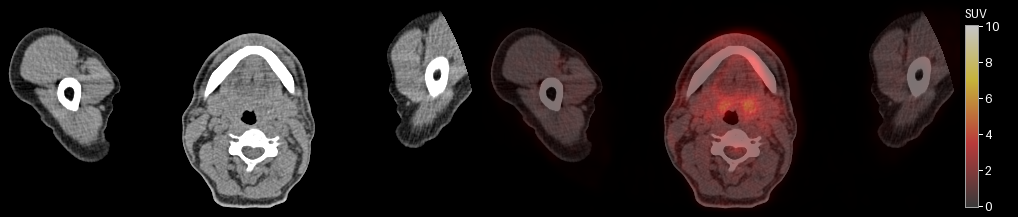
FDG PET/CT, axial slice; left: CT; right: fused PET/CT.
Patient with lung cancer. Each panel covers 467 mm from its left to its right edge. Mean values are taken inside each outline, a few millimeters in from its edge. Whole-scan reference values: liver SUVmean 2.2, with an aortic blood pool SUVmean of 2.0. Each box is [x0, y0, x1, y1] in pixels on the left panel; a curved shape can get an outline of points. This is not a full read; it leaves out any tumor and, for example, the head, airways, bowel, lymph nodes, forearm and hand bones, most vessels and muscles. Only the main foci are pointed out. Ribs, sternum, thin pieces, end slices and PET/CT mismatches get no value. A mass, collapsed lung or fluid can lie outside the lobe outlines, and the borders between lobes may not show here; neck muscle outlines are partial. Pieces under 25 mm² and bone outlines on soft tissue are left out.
Level of the upper cervical spine.
The left humerus is at [425, 57, 447, 97], SUVmean about 0.3. Right humerus [58, 78, 80, 111]: SUVmean about 0.3. Cervical vertebra [228, 129, 278, 171]: SUVmean about 1.4.
There is a focus of increased uptake at the level of the upper neck, near the midline, in front of the spine (peak SUV 4.7 in this picture), at [234, 95, 277, 117]. A focus of increased uptake lies at the level of the upper neck, over 4 cm in front of the spine, at [264, 56, 279, 76]; peak SUV 3.6 in this picture.